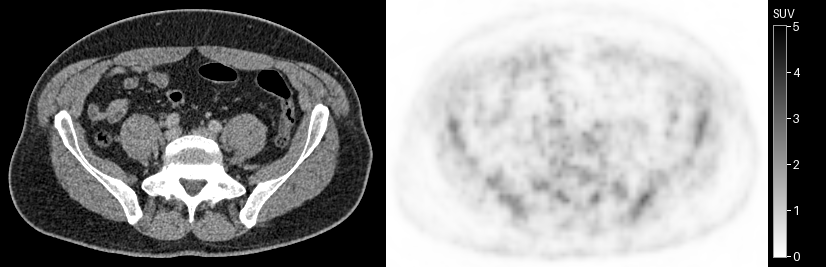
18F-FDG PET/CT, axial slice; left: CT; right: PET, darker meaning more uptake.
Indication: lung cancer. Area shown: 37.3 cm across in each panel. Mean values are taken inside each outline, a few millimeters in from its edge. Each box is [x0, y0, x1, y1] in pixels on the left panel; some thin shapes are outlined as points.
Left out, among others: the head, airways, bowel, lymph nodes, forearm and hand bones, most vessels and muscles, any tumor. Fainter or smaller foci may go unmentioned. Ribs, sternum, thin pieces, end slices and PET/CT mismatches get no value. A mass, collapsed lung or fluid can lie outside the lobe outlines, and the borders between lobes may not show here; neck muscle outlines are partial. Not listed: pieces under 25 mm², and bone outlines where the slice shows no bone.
Pelvic level.
Left iliac artery: [209, 121, 222, 132]. Right iliac artery: [165, 113, 179, 127]. The left iliac vein is at [195, 127, 216, 138]. The right iliac vein is at [165, 128, 177, 140]. The left deep back muscles are at [197, 208, 239, 238], SUVmean 0.7. Right deep back muscles [145, 202, 185, 237]: SUVmean 0.6. The left gluteus medius is at outline 329,127 336,134 338,149 333,172 325,186 285,214 263,220 262,210 266,202 309,160, SUVmean 0.6. Right gluteus medius outline 54,136 74,161 116,199 121,207 119,217 109,217 86,206 61,184 49,155 49,142: SUVmean 0.6. Left psoas, [223, 114, 264, 157], SUVmean 0.7. Left iliacus outline 305,116 308,116 307,138 298,157 273,177 257,180 255,171 288,149: SUVmean 0.7. Right psoas, [122, 116, 159, 160], SUVmean 0.7. The right iliacus is at outline 78,131 95,154 119,165 125,171 125,177 115,177 95,166 81,149, SUVmean 0.7. Left ilium, outline 317,104 325,105 328,110 318,144 265,199 254,224 246,226 240,220 240,211 258,184 279,178 299,160 308,138 312,110, SUVmean 1.9. Right ilium, outline 61,110 70,114 77,146 85,158 101,173 119,179 133,190 142,213 136,223 129,223 125,208 118,199 63,143 55,126 55,114, SUVmean 1.7. Sacrum [142, 161, 245, 210]: SUVmean 1.4. Vertebra at [166, 136, 217, 152].